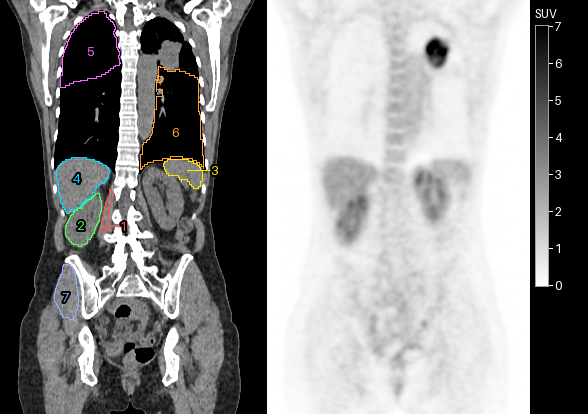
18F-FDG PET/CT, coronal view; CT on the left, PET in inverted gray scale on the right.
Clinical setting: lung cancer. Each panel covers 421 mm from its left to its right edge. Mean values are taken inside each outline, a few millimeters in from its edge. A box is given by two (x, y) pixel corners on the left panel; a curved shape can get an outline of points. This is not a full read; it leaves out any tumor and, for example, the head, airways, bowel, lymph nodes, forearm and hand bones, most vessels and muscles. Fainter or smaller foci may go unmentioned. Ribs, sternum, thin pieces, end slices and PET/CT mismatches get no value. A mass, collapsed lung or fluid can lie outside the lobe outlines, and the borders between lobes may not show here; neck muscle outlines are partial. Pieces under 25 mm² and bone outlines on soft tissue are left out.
The plane lies in the back part of the trunk.
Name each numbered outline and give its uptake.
1: right psoas muscle, mean SUV 0.8
2: right kidney, mean SUV 3.0
3: spleen, mean SUV 1.8
4: liver, mean SUV 2.4
5: upper lobe of the right lung, mean SUV 0.4
6: lower lobe of the left lung, mean SUV 0.5
7: right gluteus medius, mean SUV 0.6
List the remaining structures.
Left kidney: (142, 167)-(183, 229); mean SUV 2.5
Lower lobe of the right lung: (54, 64)-(120, 169); mean SUV 0.5
Upper lobe of the left lung: outline (157, 17) (170, 22) (181, 34) (181, 38) (188, 43) (195, 60) (197, 76) (185, 70) (180, 70) (184, 47) (182, 41) (172, 35) (158, 37) (156, 53) (144, 53) (140, 46) (142, 30) (147, 22); mean SUV 0.5
Aorta: (137, 56)-(156, 139); mean SUV 1.7
Left paraspinal muscles: (140, 0)-(146, 3)
Left gluteus maximus: (186, 307)-(222, 413); mean SUV 0.6
Right gluteus maximus: (37, 305)-(72, 413); mean SUV 0.6
Left gluteus medius: (181, 262)-(207, 329); mean SUV 0.6
Left psoas muscle: (140, 197)-(144, 207)
Left iliacus muscle: (171, 268)-(173, 271)
Left iliac bone: outline (184, 253) (188, 253) (191, 258) (181, 274) (177, 314) (174, 317) (170, 317) (165, 314) (162, 306) (168, 289) (167, 275) (169, 274) (171, 277) (175, 273); mean SUV 1.2
Left pelvic bone: (162, 328)-(178, 385); mean SUV 1.1
Right iliac bone: (65, 255)-(97, 317); mean SUV 1.2
Right pelvic bone: (78, 328)-(95, 385); mean SUV 1.0
Sacrum: (115, 270)-(166, 306) and (95, 266)-(123, 308); mean SUV 1.2
Left clavicle: (184, 0)-(200, 12); mean SUV 0.5
Right clavicle: (60, 0)-(75, 6)
Left humerus: (212, 0)-(230, 18); mean SUV 0.4
Right humerus: (30, 0)-(45, 12); mean SUV 0.3
Left scapula: outline (196, 6) (209, 7) (214, 16) (217, 19) (221, 19) (217, 45) (219, 78) (213, 110) (206, 110) (206, 105) (212, 93) (212, 67) (207, 34) (204, 28) (192, 18) (192, 9); mean SUV 0.8
Right scapula: outline (60, 4) (65, 4) (67, 10) (64, 18) (54, 23) (50, 32) (47, 58) (47, 91) (51, 102) (46, 104) (41, 65) (41, 49) (42, 45) (45, 44) (46, 34) (44, 24) (41, 23) (38, 15) (47, 6) (59, 6); mean SUV 0.9
Vertebrae (parts of 17 levels): (123, 0)-(136, 3) and (109, 0)-(117, 8) and (145, 2)-(151, 8) and (117, 6)-(125, 14) and (133, 7)-(141, 16) and (116, 13)-(122, 25) and (134, 13)-(146, 25) and (119, 32)-(136, 44) and (121, 47)-(138, 57) and (121, 58)-(136, 70) and (121, 71)-(134, 85) and (120, 86)-(134, 98) and (119, 101)-(136, 113) and (119, 116)-(136, 128) and (118, 131)-(138, 145) and (116, 148)-(138, 164) and (114, 167)-(138, 186) and (114, 187)-(120, 199) and (130, 191)-(134, 199) and (128, 206)-(141, 229) and (112, 210)-(120, 222) and outline (135, 225) (139, 230) (151, 232) (152, 237) (145, 237) (144, 239) (135, 237) (134, 239) (138, 244) (134, 254) (131, 245) (127, 241) (122, 245) (121, 256) (116, 239) (114, 241) (104, 241) (104, 238) (101, 237) (103, 234) (112, 234) (115, 227) (119, 236) (120, 232) (121, 236) (131, 236) (131, 232) (132, 234) (134, 233) and outline (139, 242) (143, 251) (146, 253) (149, 251) (152, 254) (151, 256) (145, 256) (143, 254) (137, 263) (132, 258) (130, 253) (133, 255) (137, 254) and (112, 245)-(127, 265); mean SUV 1.8
Right ribs: (110, 15)-(114, 18) and (74, 17)-(81, 23) and (115, 30)-(118, 35) and (63, 32)-(69, 38) and (59, 47)-(62, 55) and (57, 67)-(61, 76) and (56, 88)-(59, 96) and (56, 107)-(59, 117) and (54, 129)-(57, 139) and (51, 157)-(53, 168) and (53, 184)-(55, 192) and (60, 210)-(63, 214)
Left ribs: (146, 13)-(153, 20) and (175, 22)-(183, 31) and (137, 30)-(140, 35) and (189, 39)-(193, 46) and (196, 56)-(200, 66) and (199, 77)-(202, 85) and (200, 96)-(202, 104) and (201, 112)-(203, 123) and (203, 135)-(204, 143) and (205, 159)-(207, 168) and (201, 184)-(204, 192)
Increased uptake in or close to the left kidney lies at (150, 176)-(153, 183); SUV up to 4.2 here. On PET there is increased uptake at (91, 199)-(96, 207), in or next to the right kidney (SUV up to 4.3 here).
Focal uptake in the left lung field, in or next to the upper lobe of the left lung, at (158, 37)-(181, 66): peak above the display maximum of SUV 7.